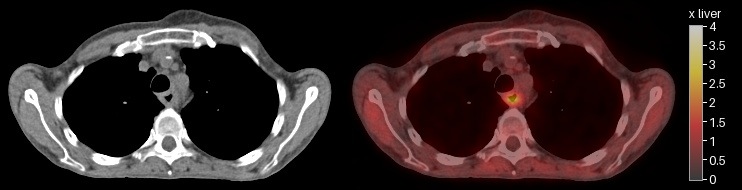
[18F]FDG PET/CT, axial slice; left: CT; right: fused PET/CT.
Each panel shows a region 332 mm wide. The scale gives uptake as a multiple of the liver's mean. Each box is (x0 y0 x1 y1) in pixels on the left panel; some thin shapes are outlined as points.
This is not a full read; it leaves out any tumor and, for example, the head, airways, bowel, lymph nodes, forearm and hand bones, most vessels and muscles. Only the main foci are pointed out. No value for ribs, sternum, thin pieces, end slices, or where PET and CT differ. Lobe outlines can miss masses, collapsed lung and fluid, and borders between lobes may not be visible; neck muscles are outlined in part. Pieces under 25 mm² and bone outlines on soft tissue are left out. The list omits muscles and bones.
The slice passes through the chest.
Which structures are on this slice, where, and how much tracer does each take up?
| Structure | Location | Uptake |
|---|---|---|
| lower lobe of the left lung | (206 150 245 158) | - |
| upper lobe of the left lung | (181 47 277 152) | about 0.3 x liver |
| upper lobe of the right lung | (63 55 162 155) | about 0.3 x liver |
There is a focus of increased uptake in the chest, near the midline, next to the upper lobe of the right lung (up to 2.8 x liver), at (160 92 177 105).